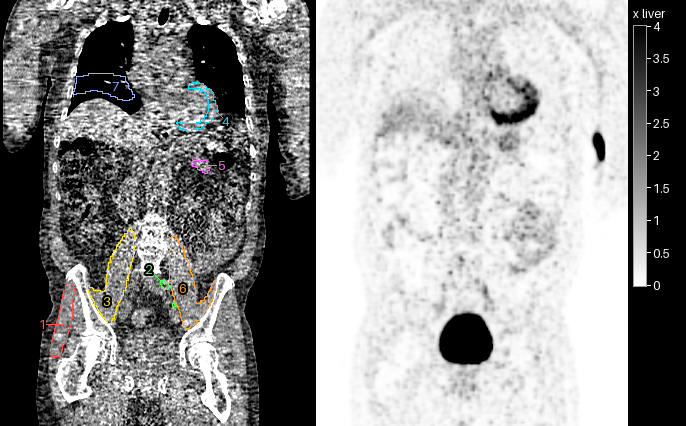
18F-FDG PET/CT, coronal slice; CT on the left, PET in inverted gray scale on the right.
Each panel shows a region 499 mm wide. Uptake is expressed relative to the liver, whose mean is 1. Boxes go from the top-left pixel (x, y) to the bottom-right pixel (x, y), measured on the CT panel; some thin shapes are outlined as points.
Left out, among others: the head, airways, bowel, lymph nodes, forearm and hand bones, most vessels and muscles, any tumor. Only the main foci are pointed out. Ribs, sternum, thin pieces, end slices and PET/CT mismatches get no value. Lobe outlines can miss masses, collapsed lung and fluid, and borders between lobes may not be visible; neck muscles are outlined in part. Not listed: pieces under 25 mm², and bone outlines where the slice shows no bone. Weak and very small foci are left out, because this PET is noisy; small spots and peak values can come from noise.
The plane lies in the middle of the trunk.
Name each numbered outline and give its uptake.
1: right gluteus medius, mean uptake 0.3 times the liver's
2: left iliac artery
3: right iliopsoas, mean uptake 0.3 times the liver's
4: myocardium, mean uptake 2.8 times the liver's
5: pancreas, mean uptake 0.6 times the liver's
6: left iliopsoas, mean uptake 0.3 times the liver's
7: right middle lobe, mean uptake 0.3 times the liver's
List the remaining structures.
Left adrenal gland: (177, 164) to (181, 170)
Liver: (61, 100) to (142, 150) and (147, 139) to (157, 156); here 1.1 times the whole liver's mean
Left lower lobe: (238, 114) to (244, 119)
Right lower lobe: outline (91, 91) (101, 92) (122, 101) (129, 101) (137, 97) (139, 109) (137, 112) (128, 115) (107, 100) (91, 99) (84, 100) (71, 112) (67, 113) (74, 95); mean uptake 0.5 times the liver's
Left upper lobe: (187, 26) to (244, 113); mean uptake 0.4 times the liver's
Right upper lobe: (77, 23) to (132, 75); mean uptake 0.2 times the liver's
Stomach: (177, 136) to (205, 157); mean uptake 1.5 times the liver's
Left atrium: (155, 81) to (185, 118); mean uptake 1.4 times the liver's
Right atrium: (145, 92) to (164, 119); mean uptake 0.8 times the liver's
Left ventricle: (177, 89) to (207, 122); mean uptake 2.0 times the liver's
Aorta: (149, 152) to (170, 201) and (152, 41) to (181, 62); mean uptake 0.9 times the liver's
Right iliac artery: (126, 285) to (129, 292) and (121, 299) to (125, 305)
Left iliac vein: (146, 280) to (162, 295) and (169, 307) to (179, 323); mean uptake 0.5 times the liver's
Right iliac vein: (129, 266) to (138, 289) and (119, 303) to (128, 318); mean uptake 0.9 times the liver's
Inferior vena cava: outline (146, 113) (146, 116) (152, 122) (158, 123) (158, 125) (153, 135) (153, 140) (148, 143) (146, 148) (144, 173) (137, 186) (134, 186) (136, 177) (131, 173) (133, 158) (143, 142) (140, 122); mean uptake 1.1 times the liver's
Pulmonary artery: (154, 57) to (184, 74); mean uptake 0.9 times the liver's
Left gluteus medius: (222, 290) to (242, 356); mean uptake 0.3 times the liver's
Left gluteus minimus: (214, 303) to (228, 359); mean uptake 0.3 times the liver's
Right gluteus minimus: outline (76, 293) (81, 300) (83, 318) (81, 333) (76, 337) (67, 352) (63, 353) (72, 333) (75, 318) (73, 300); mean uptake 0.4 times the liver's
Left ilium and acetabulum: outline (218, 274) (226, 274) (231, 278) (232, 286) (221, 297) (218, 304) (215, 320) (210, 331) (212, 340) (208, 343) (199, 343) (192, 349) (186, 349) (184, 351) (185, 364) (180, 365) (179, 345) (183, 335) (202, 318) (211, 305) (214, 291) (216, 290); mean uptake 0.3 times the liver's
Left inferior pubic (ischiopubic) ramus: (157, 376) to (166, 393); mean uptake 0.6 times the liver's
Right ilium and acetabulum: outline (77, 264) (82, 266) (84, 284) (95, 309) (114, 332) (116, 343) (114, 362) (112, 364) (110, 364) (110, 350) (107, 346) (95, 339) (84, 339) (82, 332) (85, 330) (86, 324) (82, 300) (73, 281) (65, 279) (69, 269); mean uptake 0.4 times the liver's
Right inferior pubic (ischiopubic) ramus: (126, 376) to (133, 390)
Left femur: (188, 343) to (230, 422); mean uptake 0.2 times the liver's
Right femur: (55, 335) to (106, 402); mean uptake 0.1 times the liver's
Left humerus: (268, 0) to (285, 18); mean uptake 0.2 times the liver's
Right humerus: (45, 0) to (65, 8); mean uptake 0.3 times the liver's
Left scapula: (242, 0) to (270, 24); mean uptake 0.4 times the liver's
Right scapula: (63, 0) to (73, 8)
Vertebrae (parts of three levels): (144, 215) to (160, 220) and (139, 227) to (166, 248) and (139, 252) to (163, 273); mean uptake 0.6 times the liver's
Right ribs: (116, 16) to (128, 21) and (96, 20) to (106, 25) and (82, 31) to (89, 37) and (75, 47) to (81, 55) and (70, 66) to (76, 77) and (68, 86) to (72, 97) and (61, 108) to (67, 121) and (54, 136) to (58, 145) and (52, 162) to (56, 172) and (55, 193) to (59, 198)
Left ribs: (197, 18) to (208, 24) and (218, 25) to (228, 30) and (232, 38) to (238, 44) and (238, 56) to (243, 63) and (243, 76) to (248, 87) and (246, 97) to (250, 107) and (247, 117) to (251, 131) and (250, 146) to (254, 157) and (251, 173) to (254, 181) and (247, 202) to (249, 205)
Focal uptake in or next to an arm or hand, at (276, 132) to (288, 161): peak above 4 times the liver's mean, the top of the scale.
Further areas of uptake in the abdomen or pelvis: (122, 312) to (176, 365), (167, 287) to (170, 293) and (210, 211) to (213, 213); highest among them: peak above 4 times the liver's mean, the top of the scale.